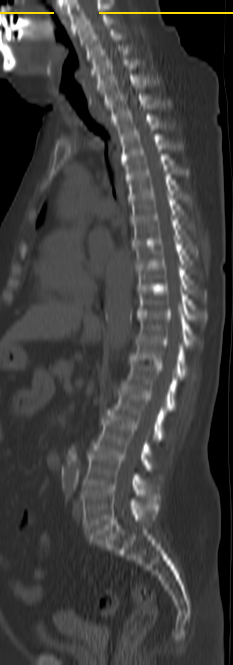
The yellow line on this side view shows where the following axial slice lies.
The line runs through the body of C2.
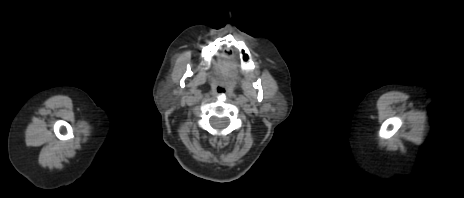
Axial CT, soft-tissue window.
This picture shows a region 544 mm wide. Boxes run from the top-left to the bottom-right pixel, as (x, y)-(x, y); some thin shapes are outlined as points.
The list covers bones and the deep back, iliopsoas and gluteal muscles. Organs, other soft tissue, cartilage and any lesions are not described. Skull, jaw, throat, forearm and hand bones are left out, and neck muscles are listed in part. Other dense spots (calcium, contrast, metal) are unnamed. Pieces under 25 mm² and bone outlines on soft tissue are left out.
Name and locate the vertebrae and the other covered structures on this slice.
C2: (199, 101)-(240, 134). Left humerus at (380, 118)-(401, 137). The right humerus is at (54, 121)-(72, 139).